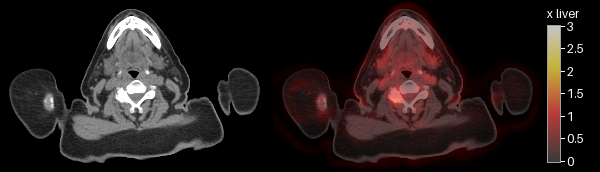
FDG PET/CT, axial view; CT on the left, PET fused with CT on the right.
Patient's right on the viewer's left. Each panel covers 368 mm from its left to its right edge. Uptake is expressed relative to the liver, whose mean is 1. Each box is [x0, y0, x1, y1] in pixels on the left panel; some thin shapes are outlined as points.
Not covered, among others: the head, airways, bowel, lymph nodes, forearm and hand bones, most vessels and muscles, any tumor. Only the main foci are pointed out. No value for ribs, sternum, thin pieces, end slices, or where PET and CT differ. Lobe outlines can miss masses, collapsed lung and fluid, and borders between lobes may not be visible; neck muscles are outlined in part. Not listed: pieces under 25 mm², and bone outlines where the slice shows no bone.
Level of the middle cervical spine.
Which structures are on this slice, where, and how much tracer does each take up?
Cervical vertebra: [128, 80, 145, 92] and outline 151,85 155,87 152,90 154,94 151,98 144,98 140,103 142,112 136,107 131,112 132,105 128,101 121,101 118,98 122,94 125,94 132,102 135,104 138,103 147,92 152,90; mean uptake 0.3 times the liver's